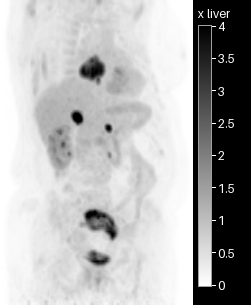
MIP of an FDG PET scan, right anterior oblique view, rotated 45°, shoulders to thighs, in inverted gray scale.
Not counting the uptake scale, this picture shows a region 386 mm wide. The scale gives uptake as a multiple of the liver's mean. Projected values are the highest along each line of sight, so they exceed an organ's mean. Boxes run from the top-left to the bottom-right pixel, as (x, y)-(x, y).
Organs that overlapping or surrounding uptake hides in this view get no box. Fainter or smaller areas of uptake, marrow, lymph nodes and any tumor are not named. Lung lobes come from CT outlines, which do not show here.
The heart is at (79, 54)-(147, 103), peak uptake 1.9 times the liver's mean. Liver, (31, 74)-(130, 158), projected value about 1.1 x the liver's mean. Right kidney (42, 119)-(75, 175): peak uptake 2.7 times the liver's mean. Left kidney (93, 122)-(127, 170): peak above 4 times the liver's mean, the top of the scale. The urinary bladder is at (80, 249)-(113, 268), peak above 4 times the liver's mean, the top of the scale.
Increased uptake over the left hip bone covers (83, 209)-(118, 240) (peak above 4 times the liver's mean, the top of the scale). Increased uptake in the left lung field, in or next to the left lower lobe covers (78, 54)-(105, 85) (peak above 4 times the liver's mean, the top of the scale).
Further areas of uptake project over the abdomen or pelvis at (70, 110)-(84, 125); peak above 4 times the liver's mean, the top of the scale.